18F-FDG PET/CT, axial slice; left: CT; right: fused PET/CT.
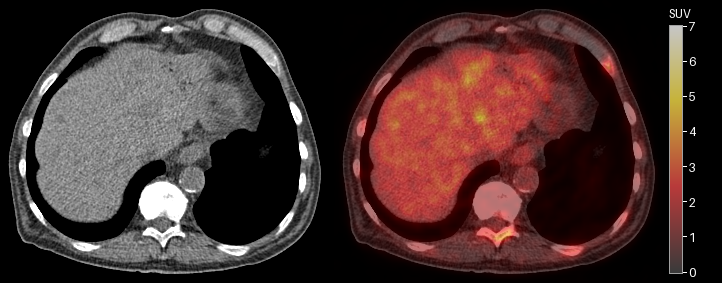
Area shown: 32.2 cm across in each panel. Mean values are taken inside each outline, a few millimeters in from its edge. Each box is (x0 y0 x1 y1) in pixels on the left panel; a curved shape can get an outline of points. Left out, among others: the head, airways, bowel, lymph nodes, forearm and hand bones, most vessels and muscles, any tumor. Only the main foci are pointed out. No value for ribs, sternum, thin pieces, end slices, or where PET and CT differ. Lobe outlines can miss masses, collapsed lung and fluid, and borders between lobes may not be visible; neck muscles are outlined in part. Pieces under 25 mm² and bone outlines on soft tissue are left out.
Level of the lung bases and upper abdomen.
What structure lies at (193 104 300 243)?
Left lower lobe, SUVmean 0.4, well below the liver.
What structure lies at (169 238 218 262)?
Left deep back muscles, SUVmean 0.9.
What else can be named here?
Right deep back muscles: (109 237 158 259); SUVmean 0.9
Inferior vena cava: (141 143 162 159)
Aorta: (179 166 205 191); SUVmean 1.5, below the liver
Right ribs: (41 74 57 93) and (22 118 31 136) and (19 158 25 174) and (29 201 45 223) and (72 243 97 250)
Vertebra: (139 181 186 220) and outline 176,226 182,231 183,236 182,234 170,236 163,247 154,236 144,234 144,231 149,228 163,234; SUVmean 1.7
Left ribs: (290 103 300 122) and (300 141 306 157) and (300 174 305 191) and (280 212 292 231) and (219 246 248 254)
Liver: (35 46 203 222); SUVmean 2.6
Myocardium: (223 95 246 122)
Right lower lobe: outline 89,47 90,51 95,49 97,53 75,66 52,92 32,140 35,161 32,179 38,196 53,214 69,223 105,224 114,220 124,207 127,189 141,169 156,161 165,167 162,173 146,181 125,227 114,236 97,240 76,239 58,230 36,205 26,171 27,143 42,97 73,58; SUVmean 0.7, well below the liver
Left upper lobe: (241 46 286 108); SUVmean 0.3, well below the liver